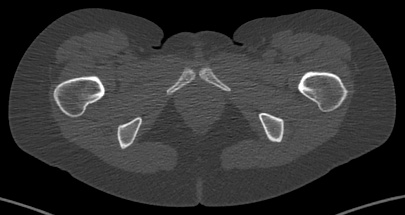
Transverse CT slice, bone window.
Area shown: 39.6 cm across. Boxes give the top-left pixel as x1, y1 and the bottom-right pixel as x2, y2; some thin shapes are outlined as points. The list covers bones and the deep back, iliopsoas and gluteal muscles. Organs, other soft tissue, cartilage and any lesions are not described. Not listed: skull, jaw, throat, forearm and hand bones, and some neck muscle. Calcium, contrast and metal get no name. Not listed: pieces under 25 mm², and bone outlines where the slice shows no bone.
Pelvis.
Structures:
- Left ischium: x1=259 y1=112 x2=283 y2=142
- Left pubis: x1=199 y1=63 x2=230 y2=91
- Right ischium: x1=117 y1=117 x2=141 y2=148
- Right pubis: x1=167 y1=66 x2=195 y2=94
- Left femur: x1=297 y1=71 x2=347 y2=111
- Right femur: x1=53 y1=75 x2=105 y2=117
- Left gluteus maximus: x1=223 y1=115 x2=338 y2=170
- Right gluteus maximus: x1=59 y1=118 x2=175 y2=171
- Left iliopsoas muscle: x1=285 y1=61 x2=301 y2=74
- Right iliopsoas muscle: x1=99 y1=64 x2=112 y2=79